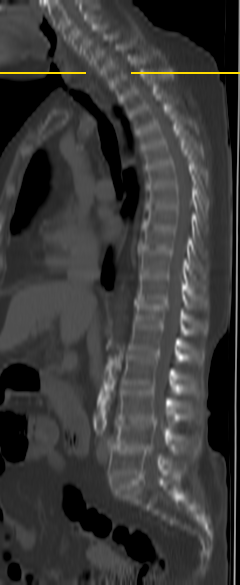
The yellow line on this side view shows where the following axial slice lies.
The line runs through the body of C7.
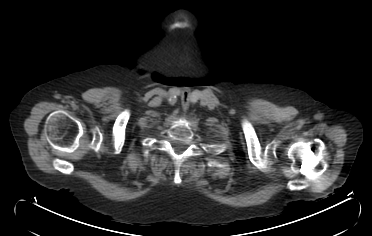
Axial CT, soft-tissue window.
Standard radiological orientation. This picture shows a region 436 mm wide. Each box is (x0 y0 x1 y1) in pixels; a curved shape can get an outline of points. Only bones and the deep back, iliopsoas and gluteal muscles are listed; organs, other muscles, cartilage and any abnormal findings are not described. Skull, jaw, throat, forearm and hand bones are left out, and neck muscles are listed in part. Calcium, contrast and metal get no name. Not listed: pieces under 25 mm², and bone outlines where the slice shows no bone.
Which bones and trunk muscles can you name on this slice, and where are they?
Anatomy:
Part of C6: (175 119 186 122)
C7 vertebra: (166 123 193 140)
Part of T1: outline 161,140 168,142 178,156 192,145 203,151 202,154 190,155 181,162 178,168 180,181 177,183 174,181 176,167 172,157 165,150 150,148 155,141
Left 1st rib: (204 145 223 154)
Right 1st rib: (142 138 154 145)
Left clavicle: (245 124 272 171)
Right clavicle: (112 112 127 153)
Left humerus: (288 139 326 175)
Right humerus: (46 111 82 152)
Left scapula: (264 144 276 165) and (289 180 306 188)
Right scapula: (54 159 72 172) and (90 131 101 150)
Left deep back muscles: (182 157 203 180)
Right deep back muscles: (150 152 171 177)